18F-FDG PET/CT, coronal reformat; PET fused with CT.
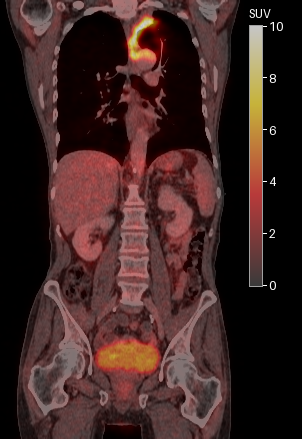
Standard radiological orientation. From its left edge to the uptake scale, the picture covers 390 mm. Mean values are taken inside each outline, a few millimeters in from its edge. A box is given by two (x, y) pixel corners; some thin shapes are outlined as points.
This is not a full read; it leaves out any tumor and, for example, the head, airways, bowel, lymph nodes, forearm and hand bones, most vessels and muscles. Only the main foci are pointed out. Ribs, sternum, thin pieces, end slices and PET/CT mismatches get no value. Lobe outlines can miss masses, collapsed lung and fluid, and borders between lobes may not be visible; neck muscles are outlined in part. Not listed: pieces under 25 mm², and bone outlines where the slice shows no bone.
The plane lies in the middle of the trunk.
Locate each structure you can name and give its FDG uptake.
On this slice:
- Left adrenal gland: (154, 171)-(161, 179)
- Right adrenal gland: (113, 193)-(117, 205)
- Urinary bladder: (95, 345)-(159, 372); peak SUV 6.5 in this picture
- Left kidney: (157, 184)-(191, 235); SUVmean 1.9
- Right kidney: (72, 216)-(114, 260); SUVmean 2.0
- Liver: (54, 150)-(117, 234); SUVmean 2.0
- Left lower lobe: (146, 107)-(211, 164); SUVmean 0.4
- Right lower lobe: (57, 99)-(128, 162) and (110, 103)-(126, 115); SUVmean 0.5
- Left upper lobe: (140, 11)-(201, 113) and (154, 54)-(159, 68); SUVmean 0.4
- Right upper lobe: (57, 13)-(126, 115); SUVmean 0.3
- Spleen: (192, 152)-(215, 217) and (188, 150)-(192, 151); SUVmean 1.7
- Stomach: (156, 152)-(182, 168); SUVmean 2.1
- Left atrium: (127, 114)-(133, 119)
- Aorta: (131, 128)-(147, 179) and (136, 51)-(155, 70); SUVmean 1.9
- Left iliac vein: outline (143, 296) (150, 298) (158, 313) (163, 330) (161, 339) (157, 335) (156, 319) (145, 307); SUVmean 1.3
- Right iliac vein: outline (115, 295) (116, 301) (114, 302) (114, 305) (98, 322) (96, 322) (100, 311) (105, 307) (108, 300); SUVmean 1.2
- Portal and splenic vein: (186, 173)-(189, 179)
- Pulmonary artery: (145, 73)-(158, 85); SUVmean 1.9
- Left gluteus medius: (203, 306)-(219, 372); SUVmean 0.7
- Right gluteus medius: (30, 298)-(51, 365); SUVmean 0.8
- Left gluteus minimus: (190, 317)-(206, 372); SUVmean 0.8
- Right gluteus minimus: outline (53, 304) (61, 313) (62, 324) (64, 325) (62, 337) (55, 350) (42, 363) (38, 363) (51, 344) (54, 327); SUVmean 0.8
- Left iliopsoas: outline (151, 233) (156, 236) (156, 243) (158, 244) (167, 276) (170, 316) (173, 317) (194, 300) (197, 302) (197, 307) (189, 317) (189, 320) (172, 337) (169, 337) (165, 331) (151, 294) (152, 274) (149, 241); SUVmean 1.0
- Right iliopsoas: outline (113, 231) (116, 231) (116, 267) (112, 278) (111, 292) (104, 307) (99, 311) (92, 324) (87, 329) (82, 329) (70, 314) (70, 311) (66, 309) (65, 302) (76, 304) (85, 310) (90, 309) (98, 259); SUVmean 1.0
- Left ilium and acetabulum: outline (204, 291) (211, 291) (215, 296) (215, 301) (200, 313) (191, 328) (191, 333) (189, 334) (189, 352) (193, 358) (191, 363) (176, 361) (167, 369) (166, 367) (164, 368) (162, 380) (159, 380) (161, 362) (169, 343) (190, 320) (199, 305); SUVmean 0.9
- Left inferior pubic (ischiopubic) ramus: (139, 394)-(146, 408)
- Right ilium and acetabulum: outline (49, 280) (56, 281) (65, 309) (69, 311) (76, 324) (80, 326) (88, 341) (91, 355) (90, 374) (86, 362) (82, 361) (80, 355) (62, 350) (59, 346) (59, 343) (65, 337) (65, 323) (56, 300) (44, 292) (44, 285); SUVmean 1.0
- Right inferior pubic (ischiopubic) ramus: (99, 390)-(107, 404)
- Right clavicle: (73, 2)-(82, 8)
- Left femur: (167, 360)-(220, 427); SUVmean 0.6
- Right femur: (28, 349)-(84, 414); SUVmean 0.6
- Left humerus: (196, 0)-(225, 10); SUVmean 0.5
- Right humerus: (20, 0)-(51, 25); SUVmean 0.4
- Left scapula: (199, 8)-(216, 22) and (213, 68)-(216, 89); SUVmean 0.3
- Right scapula: (34, 21)-(49, 35) and (38, 84)-(43, 106) and (57, 2)-(63, 8); SUVmean 0.7
- Vertebrae (parts of 7 levels): (118, 0)-(130, 1) and (112, 0)-(136, 16) and (124, 184)-(142, 203) and (121, 208)-(146, 228) and (119, 233)-(147, 252) and (118, 257)-(147, 277) and (118, 281)-(146, 303); SUVmean 1.4
- Right ribs: (84, 6)-(110, 14) and (63, 24)-(72, 33) and (54, 47)-(58, 53) and (52, 60)-(56, 70) and (53, 77)-(56, 85) and (53, 92)-(56, 102) and (53, 109)-(56, 123) and (56, 133)-(58, 145) and (53, 159)-(56, 172) and (51, 188)-(53, 198) and (56, 225)-(60, 235)
- Left ribs: (140, 0)-(161, 7) and (178, 13)-(187, 18) and (192, 38)-(197, 46) and (200, 58)-(203, 67) and (201, 75)-(205, 83) and (201, 88)-(205, 98) and (202, 105)-(205, 115) and (204, 128)-(210, 142) and (212, 156)-(216, 166) and (217, 188)-(219, 196) and (209, 229)-(211, 235)
An area of increased uptake lies in the left lung field, in or next to the left upper lobe, covering (126, 15)-(162, 61); peak above SUV 10, the top of the scale.